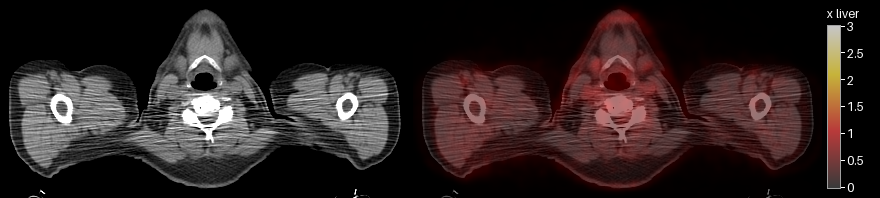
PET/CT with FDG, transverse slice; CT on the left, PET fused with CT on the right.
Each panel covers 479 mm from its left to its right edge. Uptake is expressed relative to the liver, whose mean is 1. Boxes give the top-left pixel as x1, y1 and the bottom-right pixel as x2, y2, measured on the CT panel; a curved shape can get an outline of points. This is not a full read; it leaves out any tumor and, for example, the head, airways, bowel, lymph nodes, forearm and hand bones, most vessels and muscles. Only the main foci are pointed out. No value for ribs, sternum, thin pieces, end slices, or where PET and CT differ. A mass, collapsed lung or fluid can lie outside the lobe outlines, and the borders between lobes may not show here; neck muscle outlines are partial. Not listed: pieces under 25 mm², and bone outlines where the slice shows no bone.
The slice passes through the middle of the neck.
Structures:
- Left paraspinal muscles (part): x1=216 y1=131 x2=233 y2=150; about 0.4 x liver
- Right paraspinal muscles (part): x1=178 y1=132 x2=200 y2=153; about 0.4 x liver
- Left humerus: x1=337 y1=93 x2=357 y2=119; about 0.4 x liver
- Right humerus: x1=51 y1=94 x2=71 y2=123; about 0.4 x liver
- Cervical vertebrae (parts of two levels): x1=192 y1=95 x2=217 y2=111 and x1=222 y1=97 x2=229 y2=100 and x1=212 y1=103 x2=219 y2=110 and outline 228,106 231,117 211,131 212,141 206,138 206,133 200,127 183,118 183,113 187,110 195,115 202,125 210,125 218,119 220,111 and x1=195 y1=108 x2=202 y2=113